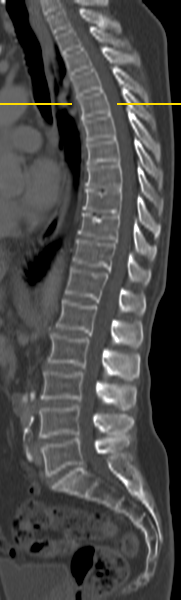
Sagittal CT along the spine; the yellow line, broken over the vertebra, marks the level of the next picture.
The line runs through the body of T5.
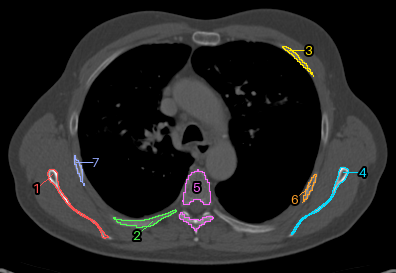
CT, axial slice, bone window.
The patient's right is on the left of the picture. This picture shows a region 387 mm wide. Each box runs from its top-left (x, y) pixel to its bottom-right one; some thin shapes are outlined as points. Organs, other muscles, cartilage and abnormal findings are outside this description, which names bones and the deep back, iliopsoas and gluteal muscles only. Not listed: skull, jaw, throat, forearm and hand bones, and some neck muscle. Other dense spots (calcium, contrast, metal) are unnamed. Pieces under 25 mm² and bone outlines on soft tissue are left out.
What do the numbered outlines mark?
1: right scapula
2: right 6th rib
3: left 3rd rib
4: left scapula
5: T5 vertebra
6: left 5th rib
7: right 5th rib
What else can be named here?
Left 4th rib: (322, 114) to (327, 144)
Left 6th rib: outline (213, 208) (238, 222) (272, 228) (262, 231) (238, 231) (217, 215)
Right 3rd rib: (86, 54) to (116, 87)
Right 4th rib: (69, 112) to (76, 134)
Sternum: (192, 31) to (219, 44)
Left deep back muscles: (200, 223) to (235, 244)
Right deep back muscles: (156, 220) to (190, 242)